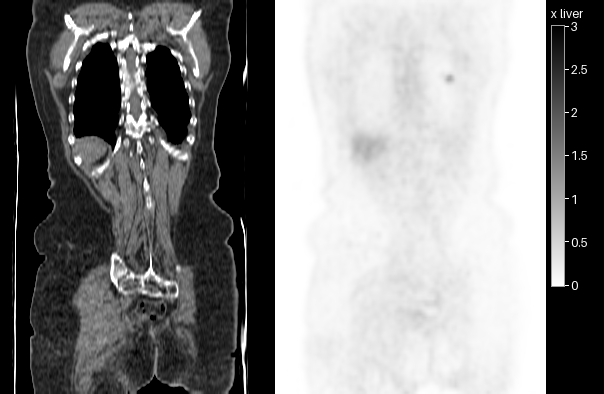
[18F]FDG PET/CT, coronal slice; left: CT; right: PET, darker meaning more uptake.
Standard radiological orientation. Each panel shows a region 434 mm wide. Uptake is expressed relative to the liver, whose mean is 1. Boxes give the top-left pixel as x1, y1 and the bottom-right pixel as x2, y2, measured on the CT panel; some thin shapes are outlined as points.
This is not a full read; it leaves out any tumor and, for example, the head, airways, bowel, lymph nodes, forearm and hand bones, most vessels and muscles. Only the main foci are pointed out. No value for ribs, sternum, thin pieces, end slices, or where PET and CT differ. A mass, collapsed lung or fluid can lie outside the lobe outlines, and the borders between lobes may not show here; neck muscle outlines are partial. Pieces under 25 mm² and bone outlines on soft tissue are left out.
The plane lies in the back part of the trunk.
Liver x1=76 y1=138 x2=105 y2=162: mean uptake on this slice 0.8 times the whole liver's mean. The left lower lobe is at x1=146 y1=47 x2=190 y2=143, mean uptake 0.2 times the liver's. Right lower lobe, x1=74 y1=44 x2=120 y2=146, mean uptake 0.2 times the liver's. The left deep back muscles are at x1=144 y1=144 x2=181 y2=277 and x1=134 y1=19 x2=151 y2=40, mean uptake 0.2 times the liver's. The right deep back muscles are at x1=103 y1=150 x2=147 y2=271 and x1=108 y1=16 x2=127 y2=40, mean uptake 0.3 times the liver's. Left gluteus maximus, x1=174 y1=269 x2=196 y2=355, mean uptake 0.2 times the liver's. Right gluteus maximus x1=72 y1=263 x2=127 y2=390: mean uptake 0.3 times the liver's. Left ilium at x1=177 y1=266 x2=179 y2=271. The right ilium is at x1=111 y1=253 x2=126 y2=287, mean uptake 0.3 times the liver's. Sacrum, x1=120 y1=263 x2=177 y2=296, mean uptake 0.3 times the liver's. Left scapula at outline 194,13 199,13 199,15 192,27 187,31 187,40 196,59 197,77 193,71 195,63 189,47 179,33 176,33 175,37 171,33 171,28 172,31 181,31 182,28 186,28. The right scapula is at outline 65,16 69,16 76,28 91,28 88,33 82,33 81,37 77,38 70,53 67,68 64,68 64,59 75,38 73,31 67,27. The vertebrae (parts of 13 levels) are at x1=128 y1=13 x2=131 y2=18 and x1=130 y1=25 x2=132 y2=30 and x1=111 y1=31 x2=115 y2=37 and x1=120 y1=34 x2=137 y2=43 and x1=118 y1=44 x2=127 y2=52 and x1=133 y1=44 x2=146 y2=52 and x1=135 y1=56 x2=138 y2=71 and x1=121 y1=59 x2=126 y2=74 and x1=122 y1=72 x2=140 y2=87 and x1=125 y1=88 x2=130 y2=99 and x1=137 y1=88 x2=142 y2=96 and x1=141 y1=100 x2=145 y2=118 and x1=127 y1=103 x2=129 y2=112 and x1=125 y1=113 x2=153 y2=137 and x1=124 y1=138 x2=128 y2=146 and x1=149 y1=138 x2=153 y2=143 and x1=137 y1=141 x2=141 y2=152 and x1=141 y1=159 x2=143 y2=168 and x1=144 y1=178 x2=148 y2=190 and x1=146 y1=197 x2=151 y2=209. The right ribs are at outline 96,34 107,34 107,37 105,37 104,40 96,40 95,43 91,44 91,46 87,46 86,49 83,49 84,44 86,44 87,41 91,41 92,38 95,38 and x1=111 y1=41 x2=116 y2=49 and x1=117 y1=56 x2=120 y2=62 and x1=75 y1=63 x2=80 y2=71 and x1=119 y1=72 x2=121 y2=77 and x1=72 y1=78 x2=76 y2=87 and x1=121 y1=84 x2=124 y2=93 and x1=69 y1=97 x2=73 y2=102 and x1=122 y1=97 x2=125 y2=105 and x1=69 y1=113 x2=73 y2=121 and x1=119 y1=116 x2=124 y2=124 and x1=68 y1=134 x2=73 y2=143 and x1=115 y1=138 x2=120 y2=149 and x1=75 y1=156 x2=80 y2=165 and x1=92 y1=163 x2=107 y2=177. Left ribs: x1=147 y1=44 x2=154 y2=49 and x1=171 y1=50 x2=181 y2=62 and x1=141 y1=53 x2=145 y2=62 and x1=180 y1=66 x2=186 y2=74 and x1=141 y1=69 x2=143 y2=74 and x1=185 y1=81 x2=190 y2=90 and x1=143 y1=81 x2=145 y2=90 and x1=189 y1=97 x2=194 y2=105 and x1=145 y1=97 x2=148 y2=105 and x1=151 y1=116 x2=156 y2=124 and x1=191 y1=119 x2=196 y2=124 and x1=188 y1=134 x2=193 y2=143 and outline 161,141 165,141 166,144 169,144 169,146 173,147 174,150 179,150 180,153 187,153 187,158 177,158 176,155 172,155 171,152 164,149.